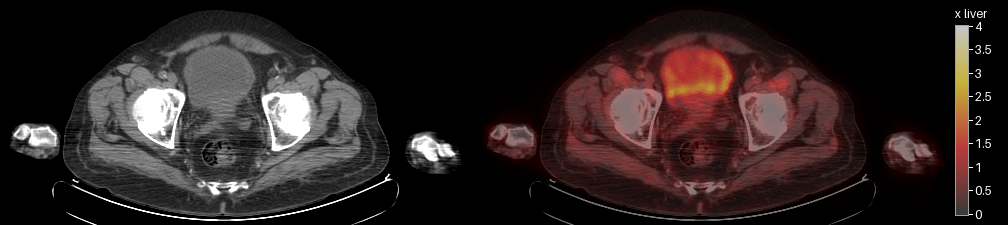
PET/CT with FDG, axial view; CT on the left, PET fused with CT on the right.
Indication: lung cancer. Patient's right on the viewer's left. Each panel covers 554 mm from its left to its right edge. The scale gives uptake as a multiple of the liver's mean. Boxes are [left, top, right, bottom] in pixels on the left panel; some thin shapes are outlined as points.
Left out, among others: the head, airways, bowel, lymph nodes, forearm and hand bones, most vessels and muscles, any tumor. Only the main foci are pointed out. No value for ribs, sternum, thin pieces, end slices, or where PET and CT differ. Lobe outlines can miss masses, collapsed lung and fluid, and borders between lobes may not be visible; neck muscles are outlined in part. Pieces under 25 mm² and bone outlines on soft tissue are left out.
Pelvis.
The urinary bladder is at [185, 46, 252, 117], peak uptake 2.7 times the liver's mean. The left external iliac or femoral artery is at [276, 76, 284, 83]. Right external iliac or femoral artery at [158, 71, 166, 79]. The left external iliac or femoral vein is at [267, 79, 277, 90]. Right external iliac or femoral vein: [167, 73, 177, 84]. The left gluteus maximus is at outline 349,143 355,143 357,149 354,155 345,160 320,167 269,189 256,187 262,176 300,154, mean uptake 0.5 times the liver's. Right gluteus maximus outline 97,141 140,151 179,171 197,190 187,190 127,167 97,160 92,152: mean uptake 0.6 times the liver's. Left gluteus medius [325, 95, 357, 144]: mean uptake 0.4 times the liver's. The right gluteus medius is at [88, 92, 114, 139], mean uptake 0.5 times the liver's. The left gluteus minimus is at [308, 92, 335, 138], mean uptake 0.4 times the liver's. Right gluteus minimus, outline 117,101 121,103 127,118 139,131 141,137 129,134 118,122 113,111 113,106, mean uptake 0.4 times the liver's. Left iliopsoas [279, 72, 318, 92]: mean uptake 1.0 times the liver's. The right iliopsoas is at [130, 67, 162, 87], mean uptake 1.1 times the liver's. Left ilium and acetabulum, [262, 93, 309, 150], mean uptake 0.5 times the liver's. The right ilium and acetabulum are at [139, 89, 184, 148], mean uptake 0.5 times the liver's. Coccyx or lowest sacrum at [198, 182, 247, 193]. Left femur at [282, 98, 310, 126]. Right femur [132, 90, 165, 124]: mean uptake 0.3 times the liver's.
Increased uptake in or close to the urinary bladder lies at [191, 81, 238, 96], [242, 61, 247, 68] and [243, 71, 253, 90]; highest among them: peak uptake 2.7 times the liver's mean.